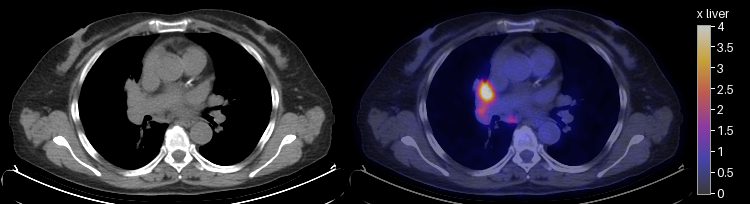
FDG PET/CT, axial slice; CT on the left, PET fused with CT on the right.
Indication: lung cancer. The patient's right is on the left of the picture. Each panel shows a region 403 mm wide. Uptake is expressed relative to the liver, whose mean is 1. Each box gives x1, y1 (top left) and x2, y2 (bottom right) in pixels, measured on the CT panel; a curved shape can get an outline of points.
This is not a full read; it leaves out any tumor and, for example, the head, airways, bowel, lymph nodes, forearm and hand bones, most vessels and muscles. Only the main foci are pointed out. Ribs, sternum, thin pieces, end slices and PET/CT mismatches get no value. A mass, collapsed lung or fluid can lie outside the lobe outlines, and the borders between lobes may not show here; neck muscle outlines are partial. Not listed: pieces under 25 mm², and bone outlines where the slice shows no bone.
Thoracic level.
[{"structure": "left lower lobe", "location": "x1=200 y1=117 x2=268 y2=164", "uptake": "mean uptake 0.3 times the liver's"}, {"structure": "right lower lobe", "location": "x1=83 y1=118 x2=163 y2=168", "uptake": "mean uptake 0.3 times the liver's"}, {"structure": "right middle lobe", "location": "x1=83 y1=48 x2=145 y2=114", "uptake": "mean uptake 0.3 times the liver's"}, {"structure": "left upper lobe", "location": "x1=187 y1=34 x2=270 y2=118", "uptake": "mean uptake 0.2 times the liver's"}, {"structure": "right upper lobe", "location": "x1=79 y1=89 x2=126 y2=122 and x1=108 y1=35 x2=155 y2=50"}, {"structure": "left atrium", "location": "x1=175 y1=100 x2=179 y2=106"}, {"structure": "right atrium", "location": "x1=143 y1=54 x2=156 y2=76"}, {"structure": "aorta", "location": "x1=156 y1=58 x2=182 y2=80 and x1=190 y1=122 x2=212 y2=144", "uptake": "mean uptake 0.7 times the liver's"}, {"structure": "main pulmonary artery", "location": "x1=181 y1=49 x2=203 y2=75"}, {"structure": "pulmonary artery", "location": "x1=134 y1=100 x2=160 y2=117 and x1=214 y1=115 x2=223 y2=121"}, {"structure": "left deep back muscles", "location": "x1=183 y1=165 x2=208 y2=180", "uptake": "mean uptake 0.4 times the liver's"}, {"structure": "right deep back muscles", "location": "x1=148 y1=165 x2=175 y2=180", "uptake": "mean uptake 0.4 times the liver's"}, {"structure": "left scapula", "location": "x1=250 y1=135 x2=294 y2=176"}, {"structure": "right scapula", "location": "outline 58,136 61,136 66,140 73,154 79,160 92,167 100,174 98,175 78,161 66,146 57,144 54,141 54,138"}, {"structure": "sternum", "location": "x1=156 y1=21 x2=185 y2=32"}, {"structure": "vertebrae (parts of two levels)", "location": "x1=166 y1=127 x2=189 y2=151 and x1=165 y1=152 x2=173 y2=161 and x1=184 y1=152 x2=191 y2=161 and x1=168 y1=161 x2=188 y2=171"}, {"structure": "right ribs", "location": "x1=80 y1=51 x2=101 y2=82 and x1=72 y1=103 x2=78 y2=121 and x1=80 y1=135 x2=96 y2=159 and outline 163,147 165,149 164,155 149,171 134,175 129,174 152,162 160,154"}, {"structure": "left ribs", "location": "x1=243 y1=45 x2=262 y2=65 and x1=272 y1=88 x2=277 y2=108 and x1=258 y1=124 x2=273 y2=148 and outline 192,145 196,152 208,162 221,167 234,166 237,169 226,172 207,169 191,153"}]
There is a focus of increased uptake in the chest, right of the midline, next to the right middle lobe and the pulmonary artery (peak above 4 times the liver's mean, the top of the scale), at x1=128 y1=78 x2=148 y2=114. A focus of increased uptake lies in the chest, right of the midline, at x1=159 y1=116 x2=167 y2=122; peak uptake 1.7 times the liver's mean.